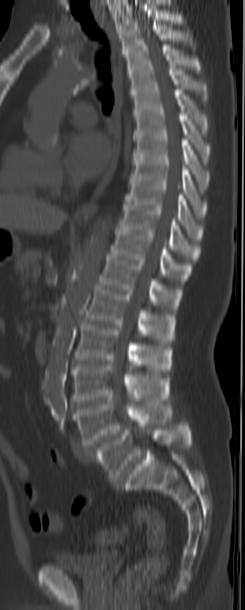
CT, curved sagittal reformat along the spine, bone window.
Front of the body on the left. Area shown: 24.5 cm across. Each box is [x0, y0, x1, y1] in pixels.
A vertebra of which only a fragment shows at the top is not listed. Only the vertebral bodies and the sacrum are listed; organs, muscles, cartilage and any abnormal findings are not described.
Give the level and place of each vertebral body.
Vertebral bodies, top to bottom:
- C7: [109, 0, 120, 10] (only partly shown)
- T1: [115, 10, 131, 29]
- T2: [120, 28, 141, 49]
- T3: [125, 50, 148, 69]
- T4: [131, 70, 156, 89]
- T5: [134, 90, 161, 110]
- T6: [136, 115, 165, 134]
- T7: [135, 135, 167, 159]
- T8: [135, 160, 168, 184]
- T9: [130, 185, 164, 204]
- T10: [123, 209, 160, 231]
- T11: [111, 230, 148, 259]
- T12: [101, 260, 138, 289]
- L1: [88, 290, 128, 321]
- L2: [76, 325, 116, 359]
- L3: [75, 365, 110, 399]
- L4: [76, 405, 117, 444]
- L5: [98, 434, 137, 471]
- Sacrum and coccyx: [125, 450, 209, 599]